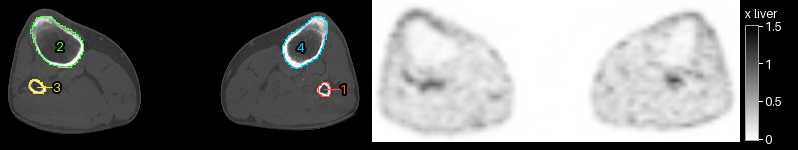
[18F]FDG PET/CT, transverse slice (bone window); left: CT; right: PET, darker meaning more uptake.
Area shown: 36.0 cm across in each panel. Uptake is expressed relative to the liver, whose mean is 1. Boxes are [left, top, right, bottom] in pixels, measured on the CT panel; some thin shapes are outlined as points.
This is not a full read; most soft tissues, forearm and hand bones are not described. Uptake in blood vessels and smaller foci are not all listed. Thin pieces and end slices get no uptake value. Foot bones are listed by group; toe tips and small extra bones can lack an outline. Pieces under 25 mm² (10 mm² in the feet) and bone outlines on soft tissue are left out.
The slice passes through the lower legs.
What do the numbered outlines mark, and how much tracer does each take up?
1: left fibula
2: right tibia, mean uptake 0.1 times the liver's
3: right fibula
4: left tibia, mean uptake 0.1 times the liver's